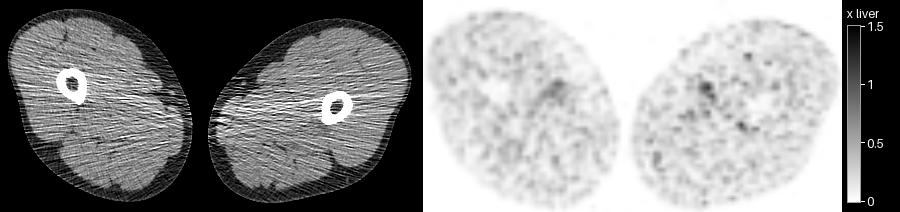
PET/CT with FDG, axial view; CT on the left, PET in inverted gray scale on the right.
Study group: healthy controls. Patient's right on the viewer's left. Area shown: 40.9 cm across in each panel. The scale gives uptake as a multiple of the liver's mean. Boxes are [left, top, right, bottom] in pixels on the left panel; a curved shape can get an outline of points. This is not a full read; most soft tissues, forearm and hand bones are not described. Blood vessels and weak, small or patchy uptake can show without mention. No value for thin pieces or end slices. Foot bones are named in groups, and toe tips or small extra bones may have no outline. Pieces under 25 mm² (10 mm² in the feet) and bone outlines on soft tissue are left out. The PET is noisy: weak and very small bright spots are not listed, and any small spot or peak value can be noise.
Thighs.
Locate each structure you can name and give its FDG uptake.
The left femur is at [321, 90, 352, 125], mean uptake 0.1 times the liver's. Right femur [56, 67, 87, 104]: mean uptake 0.1 times the liver's.